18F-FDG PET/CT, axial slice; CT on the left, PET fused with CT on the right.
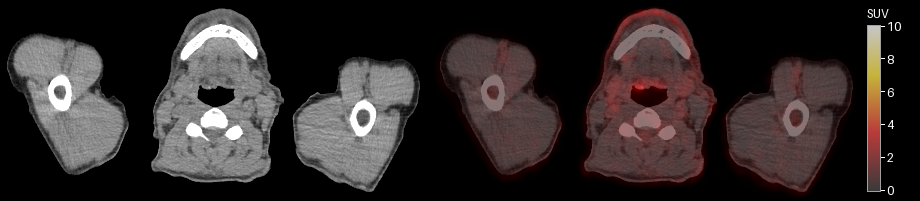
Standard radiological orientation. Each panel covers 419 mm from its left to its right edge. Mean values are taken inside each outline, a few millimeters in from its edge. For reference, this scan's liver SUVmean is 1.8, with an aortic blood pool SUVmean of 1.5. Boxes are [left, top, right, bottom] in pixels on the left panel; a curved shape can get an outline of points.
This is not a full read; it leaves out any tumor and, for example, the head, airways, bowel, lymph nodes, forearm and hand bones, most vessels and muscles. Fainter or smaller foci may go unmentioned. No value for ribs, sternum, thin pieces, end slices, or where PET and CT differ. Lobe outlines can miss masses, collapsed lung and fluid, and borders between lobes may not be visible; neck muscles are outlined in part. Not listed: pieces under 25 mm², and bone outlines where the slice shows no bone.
Level of the middle cervical spine.
Structures:
- Left humerus: [350, 100, 375, 136]; SUVmean about 0.8
- Right humerus: [48, 75, 71, 110]; SUVmean about 0.8
- Cervical vertebrae (parts of two levels): [204, 109, 225, 126] and [201, 119, 207, 126] and [186, 124, 201, 136] and [228, 126, 240, 131] and [226, 131, 241, 139]
Focal uptake at the level of the middle of the neck, near the midline, in front of the spine, at [199, 82, 212, 90]: peak SUV 3.7 in this picture.